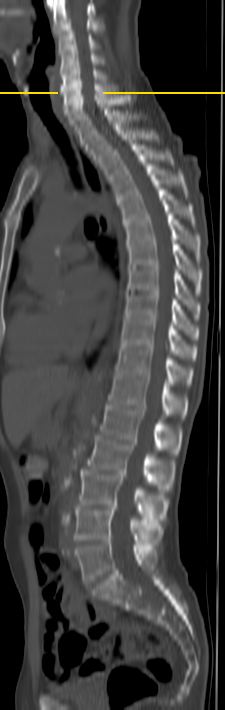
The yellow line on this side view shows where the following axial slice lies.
The line runs through the body of C6.
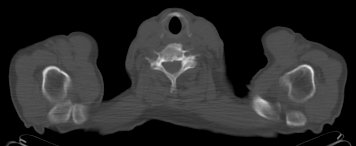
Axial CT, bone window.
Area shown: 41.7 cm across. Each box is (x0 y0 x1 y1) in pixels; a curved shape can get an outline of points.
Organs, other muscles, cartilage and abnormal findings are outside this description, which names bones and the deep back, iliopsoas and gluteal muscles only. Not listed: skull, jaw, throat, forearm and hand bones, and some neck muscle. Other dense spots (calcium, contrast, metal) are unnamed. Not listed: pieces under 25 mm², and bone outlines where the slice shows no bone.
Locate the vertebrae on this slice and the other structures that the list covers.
Anatomy:
C6 vertebra: outline 170,44 180,44 183,50 189,50 184,53 186,57 197,55 194,57 195,65 176,77 173,91 171,80 166,74 151,68 146,59 155,61 158,56 153,52 160,52
Left clavicle: (253 97 275 118) and (276 103 280 108)
Right clavicle: (72 104 84 122)
Left humerus: (281 64 315 104)
Right humerus: (42 65 70 104)
Left scapula: (287 110 305 125)
Right scapula: (49 98 72 121)
Left deep back muscles (part): (182 84 196 99)
Right deep back muscles (part): (149 85 163 97)